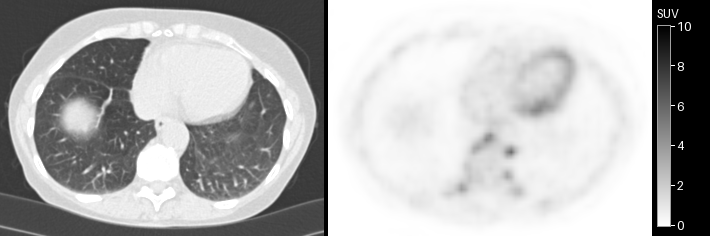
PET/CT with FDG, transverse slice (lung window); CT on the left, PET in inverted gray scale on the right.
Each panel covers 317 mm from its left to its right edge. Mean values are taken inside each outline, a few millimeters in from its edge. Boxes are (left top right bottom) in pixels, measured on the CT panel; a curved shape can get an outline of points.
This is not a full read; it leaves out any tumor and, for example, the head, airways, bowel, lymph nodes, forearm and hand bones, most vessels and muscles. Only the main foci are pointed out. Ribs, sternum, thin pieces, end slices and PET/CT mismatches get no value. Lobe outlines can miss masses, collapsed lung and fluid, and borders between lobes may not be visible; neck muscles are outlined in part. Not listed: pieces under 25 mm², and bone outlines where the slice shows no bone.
Chest.
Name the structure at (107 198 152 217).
Right deep back muscles, SUVmean 0.7.
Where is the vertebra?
At (137 145 176 180) and (134 190 173 209).
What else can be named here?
Inferior vena cava: (134 99 159 118)
Right ventricle: (156 45 221 89); SUVmean 1.2
Right lower lobe: (34 78 156 194); SUVmean 0.4
Left deep back muscles: (162 199 209 217); SUVmean 0.6
Right ribs: (91 33 99 40) and (50 59 62 75) and (33 85 42 101) and (28 119 33 137) and (34 156 47 177) and (77 195 101 201)
Myocardium: outline 220,52 236,53 247,62 249,80 246,89 229,111 207,118 191,117 180,103 180,88 203,62; SUVmean 1.9
Right atrium: (134 64 172 112); SUVmean 1.1
Left ventricle: (190 56 242 109); SUVmean 1.9
Left upper lobe: (251 68 263 80)
Right middle lobe: (50 38 149 91); SUVmean 0.2
Left lower lobe: (179 78 286 200); SUVmean 0.5 outside the foci
Aorta: (162 122 189 149); SUVmean 1.2
Left ribs: (228 38 250 57) and (265 70 278 86) and (284 101 292 118) and (284 132 289 147) and (265 165 278 183) and (214 201 236 208)
Focal uptake at the edge of the left lower lobe, at (176 148 188 157): peak SUV 5.6 in this picture. Focal uptake in the chest, near the midline, next to the right lower lobe and the spine, at (144 134 163 151): peak SUV 4.6 in this picture. A focus of increased uptake lies in the chest, right of the midline, next to the right lower lobe and the spine, at (129 183 138 192); peak SUV 3.7 in this picture. There is a focus of increased uptake at the edge of the left lower lobe (peak SUV 3.4 in this picture), at (176 171 183 179). At the edge of a vertebra, degenerative change or muscle can take up FDG; infection, inflammation or a tumor can look the same.